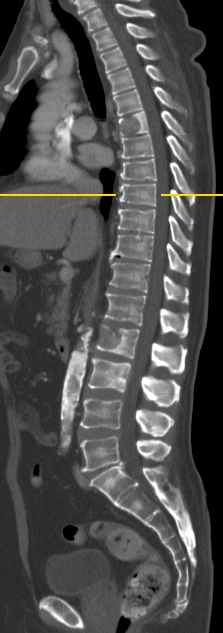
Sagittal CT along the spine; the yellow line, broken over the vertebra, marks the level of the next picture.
The line runs through the body of T9.
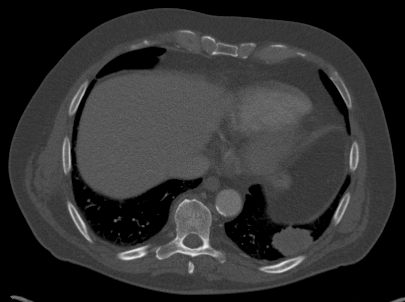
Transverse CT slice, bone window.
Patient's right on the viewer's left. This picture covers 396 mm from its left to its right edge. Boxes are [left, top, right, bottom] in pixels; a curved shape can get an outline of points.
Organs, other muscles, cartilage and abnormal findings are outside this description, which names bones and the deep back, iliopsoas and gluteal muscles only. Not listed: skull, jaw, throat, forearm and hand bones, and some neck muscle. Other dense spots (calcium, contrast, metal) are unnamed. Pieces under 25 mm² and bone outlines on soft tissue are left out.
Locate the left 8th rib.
At [334, 194, 349, 224].
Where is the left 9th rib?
At [258, 256, 304, 272].
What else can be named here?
T9 vertebra: [156, 199, 224, 262]
Right 8th rib: [68, 202, 92, 241]
Left 6th rib: [331, 72, 350, 107]
Left 7th rib: [350, 142, 358, 170]
Left deep back muscles: [196, 257, 249, 278]
Right deep back muscles: [137, 256, 186, 273]
Right 9th rib: [119, 246, 146, 259]
Right 7th rib: [62, 137, 70, 173]
Sternum: [211, 42, 240, 56]
Part of T8: [188, 262, 193, 272]
Right 6th rib: [70, 82, 87, 115]